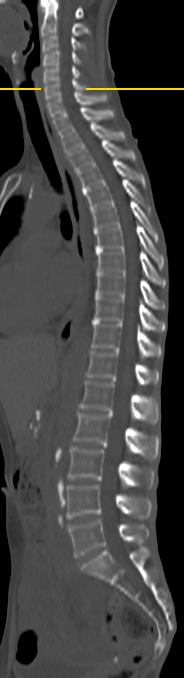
Sagittal CT along the spine; the yellow line, broken over the vertebra, marks the level of the next picture.
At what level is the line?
The line crosses the C6 vertebral body.
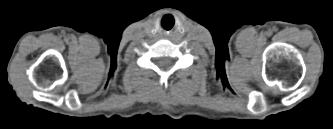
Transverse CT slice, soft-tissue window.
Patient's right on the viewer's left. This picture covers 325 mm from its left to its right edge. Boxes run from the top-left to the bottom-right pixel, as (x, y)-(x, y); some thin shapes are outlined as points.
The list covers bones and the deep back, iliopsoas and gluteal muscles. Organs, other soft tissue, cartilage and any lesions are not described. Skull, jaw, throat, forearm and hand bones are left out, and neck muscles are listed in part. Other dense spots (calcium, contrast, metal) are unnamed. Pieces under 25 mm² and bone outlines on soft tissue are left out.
C6 vertebra at outline (160, 40) (173, 45) (185, 42) (178, 51) (186, 60) (192, 60) (187, 67) (176, 68) (168, 74) (165, 78) (167, 85) (160, 82) (162, 77) (158, 71) (137, 64) (139, 55) (136, 49) (145, 54) (150, 50) (143, 45) (145, 43) (152, 46). Part of C7 at (183, 54)-(192, 59). The left clavicle is at (247, 92)-(264, 111). Right clavicle at (66, 92)-(80, 107). Left humerus at (262, 42)-(305, 91). Right humerus: (27, 49)-(67, 94). Left scapula at (282, 86)-(307, 104). Right scapula at (33, 92)-(63, 104).